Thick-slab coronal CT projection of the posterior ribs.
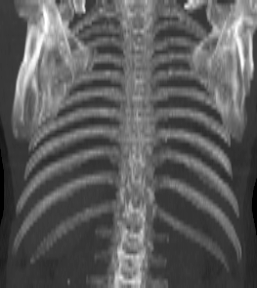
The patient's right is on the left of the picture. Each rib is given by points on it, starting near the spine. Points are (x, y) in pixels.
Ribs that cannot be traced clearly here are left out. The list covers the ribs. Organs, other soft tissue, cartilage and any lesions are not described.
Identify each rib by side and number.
Right rib 1: (105, 5)
Right rib 2: (106, 14)
Right rib 3: (108, 28) (87, 33)
Right rib 4: (108, 41)
Right rib 5: (108, 58)
Right rib 6: (108, 74) (87, 78)
Right rib 7: (107, 93) (86, 95) (66, 103)
Right rib 8: (107, 111) (86, 112) (65, 121)
Right rib 9: (107, 131) (86, 133) (65, 140)
Right rib 10: (107, 152) (86, 156) (65, 164)
Right rib 11: (105, 175) (85, 181) (64, 191)
Right rib 12: (105, 206) (83, 215) (61, 228)
Left rib 1: (187, 13)
Left rib 3: (166, 24)
Left rib 4: (167, 41) (187, 43)
Left rib 5: (167, 57) (186, 58)
Left rib 6: (166, 74) (187, 74)
Left rib 7: (166, 93) (187, 91) (207, 100)
Left rib 8: (165, 112) (186, 113) (207, 122)
Left rib 9: (165, 133) (186, 136) (207, 147)
Left rib 10: (165, 152) (186, 160) (206, 174)
Left rib 11: (164, 181) (185, 189) (205, 204)
Left rib 12: (162, 215) (182, 227) (202, 239)